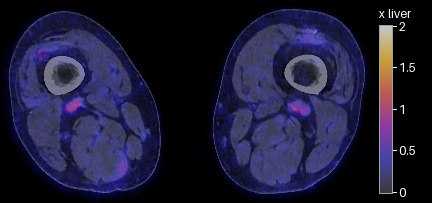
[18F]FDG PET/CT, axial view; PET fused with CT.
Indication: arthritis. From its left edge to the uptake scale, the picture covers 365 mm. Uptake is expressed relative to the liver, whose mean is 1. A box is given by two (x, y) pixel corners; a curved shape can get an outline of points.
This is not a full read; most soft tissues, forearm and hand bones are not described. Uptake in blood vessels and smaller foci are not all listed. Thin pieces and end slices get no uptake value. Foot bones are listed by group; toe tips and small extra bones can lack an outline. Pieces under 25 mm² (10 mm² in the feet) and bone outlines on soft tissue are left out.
The slice passes through the thighs.
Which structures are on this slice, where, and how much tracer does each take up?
Left femur, (285, 53)-(327, 92), mean uptake 0.1 times the liver's. Right femur (44, 55)-(84, 94): mean uptake 0.1 times the liver's.